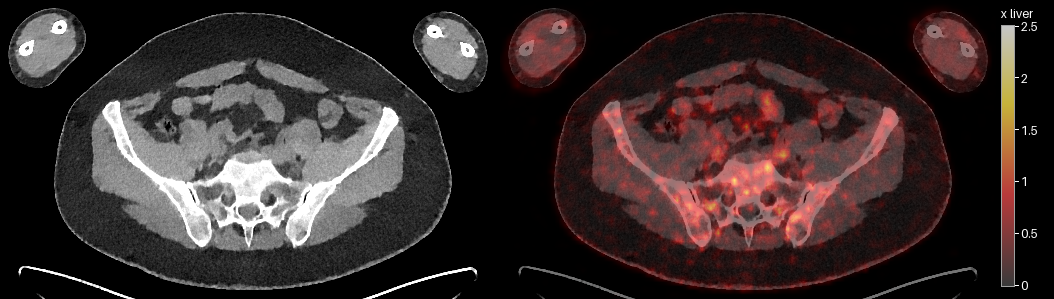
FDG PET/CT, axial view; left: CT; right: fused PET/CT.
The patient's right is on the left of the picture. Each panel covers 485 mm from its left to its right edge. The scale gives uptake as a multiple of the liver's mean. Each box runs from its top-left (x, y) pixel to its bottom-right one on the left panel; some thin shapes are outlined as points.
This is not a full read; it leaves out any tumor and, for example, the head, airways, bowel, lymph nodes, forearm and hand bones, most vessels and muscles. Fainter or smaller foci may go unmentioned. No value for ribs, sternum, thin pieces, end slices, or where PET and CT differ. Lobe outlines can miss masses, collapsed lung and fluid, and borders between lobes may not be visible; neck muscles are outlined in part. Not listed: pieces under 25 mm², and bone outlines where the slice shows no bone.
Pelvis.
| Structure | Location | Uptake |
|---|---|---|
| left iliac artery | (281, 129) to (286, 136) | - |
| right iliac artery | (210, 125) to (221, 139) | - |
| left iliac vein | (262, 145) to (290, 164) | mean uptake 0.9 times the liver's |
| right iliac vein | (210, 140) to (224, 157) | - |
| left deep back muscles | (254, 229) to (283, 248) | mean uptake 0.4 times the liver's |
| right deep back muscles | (214, 228) to (243, 248) | mean uptake 0.3 times the liver's |
| left gluteus maximus | (313, 209) to (363, 241) | mean uptake 0.2 times the liver's |
| right gluteus maximus | outline (125, 205) (139, 206) (157, 217) (166, 218) (183, 231) (186, 239) (176, 241) (142, 224) (125, 213) (122, 208) | mean uptake 0.2 times the liver's |
| left gluteus medius | outline (393, 137) (401, 140) (400, 176) (395, 185) (378, 196) (339, 211) (330, 221) (319, 222) (317, 218) (331, 195) (344, 181) (377, 160) | mean uptake 0.2 times the liver's |
| right gluteus medius | outline (94, 138) (101, 138) (128, 168) (163, 194) (178, 211) (178, 221) (162, 216) (141, 202) (100, 187) (93, 176) | mean uptake 0.3 times the liver's |
| right gluteus minimus | (104, 125) to (118, 154) | - |
| left iliopsoas | (284, 120) to (377, 179) | mean uptake 0.2 times the liver's |
| right iliopsoas | (127, 121) to (212, 177) | mean uptake 0.2 times the liver's |
| left ilium | outline (384, 105) (390, 105) (396, 111) (397, 123) (386, 134) (379, 152) (337, 183) (314, 216) (310, 235) (300, 244) (292, 244) (286, 233) (289, 217) (303, 204) (311, 185) (330, 180) (364, 152) (377, 130) | mean uptake 0.6 times the liver's |
| right ilium | outline (113, 99) (119, 101) (119, 112) (136, 153) (154, 170) (187, 183) (194, 204) (210, 222) (207, 244) (197, 244) (186, 233) (176, 205) (120, 149) (113, 125) (103, 113) (103, 107) | mean uptake 0.6 times the liver's |
| sacrum | (189, 159) to (310, 247) | mean uptake 0.6 times the liver's |